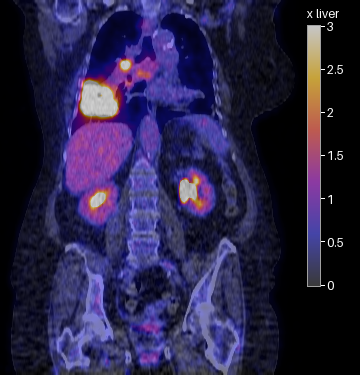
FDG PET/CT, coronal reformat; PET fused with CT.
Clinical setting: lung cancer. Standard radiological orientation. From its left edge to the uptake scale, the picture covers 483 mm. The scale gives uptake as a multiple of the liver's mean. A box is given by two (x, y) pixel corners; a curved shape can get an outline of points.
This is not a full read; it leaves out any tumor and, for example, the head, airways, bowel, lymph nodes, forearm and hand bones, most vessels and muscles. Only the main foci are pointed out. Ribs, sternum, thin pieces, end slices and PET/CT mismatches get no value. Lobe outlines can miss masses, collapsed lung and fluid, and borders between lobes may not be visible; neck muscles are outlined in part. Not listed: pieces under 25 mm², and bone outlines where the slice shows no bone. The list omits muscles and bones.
The plane lies in the middle of the trunk.
Left adrenal gland: (168, 153)-(171, 158). Right adrenal gland: (125, 156)-(127, 161). Left kidney, (182, 169)-(215, 215), mean uptake 1.3 times the liver's. Right kidney, (78, 181)-(116, 224), mean uptake 1.7 times the liver's. The liver is at (65, 122)-(131, 193), mean uptake on this slice 1.1 times the whole liver's mean. Left lower lobe: outline (159, 106) (161, 109) (168, 109) (169, 112) (183, 112) (183, 115) (174, 115) (173, 118) (168, 118) (159, 130) (157, 115) and (193, 103)-(211, 111). Right lower lobe, (110, 81)-(146, 133) and (72, 112)-(81, 130) and (95, 72)-(110, 80), mean uptake 0.5 times the liver's. Right middle lobe: (86, 75)-(94, 77). The left upper lobe is at (162, 16)-(214, 105), mean uptake 0.3 times the liver's. The right upper lobe is at (88, 12)-(140, 74), mean uptake 0.3 times the liver's. The pancreas is at (193, 153)-(204, 158). The spleen is at (185, 116)-(228, 152), mean uptake 0.7 times the liver's. Myocardium: (174, 87)-(199, 108). Left atrium, (148, 78)-(175, 99), mean uptake 0.7 times the liver's. The aorta is at (139, 116)-(160, 155) and (155, 31)-(171, 46), mean uptake 0.8 times the liver's. Left iliac vein: outline (161, 259) (167, 259) (167, 261) (170, 262) (170, 265) (176, 269) (181, 283) (177, 283) (171, 272) (167, 271) (166, 268) (163, 268) (163, 266) (160, 265). Pulmonary artery (161, 50)-(176, 65): mean uptake 0.7 times the liver's.
Increased uptake in or close to the left kidney lies at (180, 175)-(201, 205); peak above 3 times the liver's mean, the top of the scale. On PET there is increased uptake at (89, 191)-(106, 208), in or next to the right kidney (peak above 3 times the liver's mean, the top of the scale).
An area of increased uptake lies in the chest, right of the midline, next to the right lower lobe, covering (78, 78)-(121, 118); peak above 3 times the liver's mean, the top of the scale. There is a focus of increased uptake in the chest, near the midline, next to the right upper lobe (peak above 3 times the liver's mean, the top of the scale), at (118, 59)-(132, 71). There is a focus of increased uptake in the chest, left of the midline (peak uptake 1.8 times the liver's mean), at (138, 72)-(150, 77). There is a focus of increased uptake in the chest, near the midline, next to the right lower lobe (peak uptake 1.6 times the liver's mean), at (125, 81)-(131, 86).